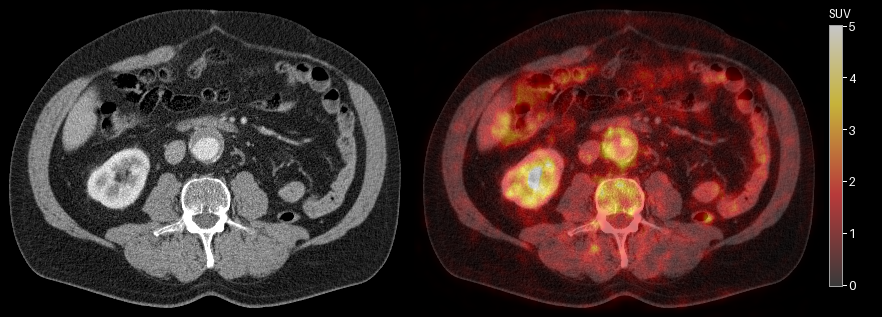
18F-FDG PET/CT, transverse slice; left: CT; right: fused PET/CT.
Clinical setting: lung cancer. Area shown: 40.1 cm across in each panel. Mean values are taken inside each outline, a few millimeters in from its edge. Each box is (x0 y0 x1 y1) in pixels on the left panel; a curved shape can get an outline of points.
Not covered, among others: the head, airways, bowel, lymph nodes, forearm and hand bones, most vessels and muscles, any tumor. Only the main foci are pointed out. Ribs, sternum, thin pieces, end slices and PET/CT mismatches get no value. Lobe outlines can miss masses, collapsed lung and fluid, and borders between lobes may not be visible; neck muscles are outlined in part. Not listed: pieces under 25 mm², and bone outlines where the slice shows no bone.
Abdominal level.
The right kidney is at (88 148 148 207), mean SUV 3.1. Liver at (63 90 97 149). Aorta (191 128 222 163): mean SUV 2.6. IVC (165 141 185 163): mean SUV 1.8. The left paraspinal muscles are at (215 233 284 275), mean SUV 1.0. Right paraspinal muscles, (128 236 204 278), mean SUV 1.2. The left psoas muscle is at (232 173 265 218), mean SUV 1.2. The right psoas muscle is at (145 174 177 220), mean SUV 1.1. The vertebra is at outline 201,178 219,179 227,187 230,204 224,215 228,221 242,227 225,221 222,230 213,233 210,241 213,264 210,267 199,233 191,232 185,226 157,235 154,233 183,217 181,190 192,179, mean SUV 2.8.
Increased uptake in or close to the right kidney lies at (114 167 127 189); peak above the display maximum of SUV 5.